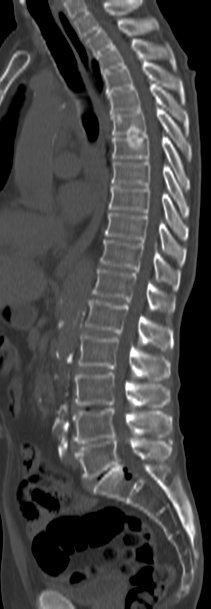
CT, curved sagittal reformat along the spine, bone window.
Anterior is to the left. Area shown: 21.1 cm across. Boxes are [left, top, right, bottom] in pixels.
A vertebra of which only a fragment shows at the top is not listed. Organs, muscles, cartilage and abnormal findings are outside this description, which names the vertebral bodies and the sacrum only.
Vertebral levels from the top down:
- C7: [65, 0, 85, 15] (only partly shown)
- T1: [76, 15, 97, 35]
- T2: [89, 31, 110, 52]
- T3: [99, 50, 121, 69]
- T4: [105, 69, 131, 91]
- T5: [111, 90, 139, 110]
- T6: [112, 112, 145, 134]
- T7: [114, 136, 147, 158]
- T8: [112, 163, 149, 185]
- T9: [109, 189, 149, 212]
- T10: [106, 213, 147, 239]
- T11: [102, 240, 142, 266]
- T12: [95, 270, 134, 297]
- L1: [87, 300, 125, 331]
- L2: [79, 336, 117, 365]
- L3: [75, 375, 113, 404]
- L4: [75, 411, 113, 442]
- L5: [77, 441, 116, 476]
- Sacrum and coccyx: [93, 462, 197, 596]